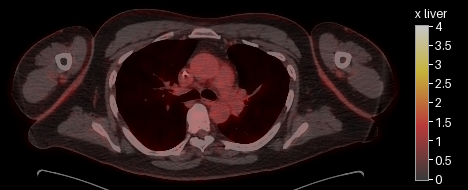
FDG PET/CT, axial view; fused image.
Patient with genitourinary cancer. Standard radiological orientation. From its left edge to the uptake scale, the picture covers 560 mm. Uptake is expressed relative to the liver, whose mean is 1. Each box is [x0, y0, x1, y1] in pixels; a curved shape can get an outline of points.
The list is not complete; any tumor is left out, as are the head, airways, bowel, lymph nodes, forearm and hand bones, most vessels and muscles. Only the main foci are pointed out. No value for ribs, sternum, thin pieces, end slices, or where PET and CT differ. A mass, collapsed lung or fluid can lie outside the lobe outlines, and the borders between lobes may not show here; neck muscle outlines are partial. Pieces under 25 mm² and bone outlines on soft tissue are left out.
Chest.
Lower lobe of the left lung [218, 115, 264, 143]: about 0.3 x liver. Lower lobe of the right lung, [130, 109, 185, 149], about 0.3 x liver. The upper lobe of the left lung is at [227, 46, 287, 131], about 0.2 x liver. Upper lobe of the right lung, [116, 42, 195, 125], about 0.2 x liver. Aorta, [191, 54, 218, 78] and [209, 101, 229, 122], about 0.9 x liver. The pulmonary artery is at [214, 66, 241, 112], about 0.9 x liver. The left paraspinal muscles are at [206, 144, 230, 157], about 0.3 x liver. The right paraspinal muscles are at [179, 147, 199, 160], about 0.3 x liver. Left humerus [334, 51, 350, 68]: about 0.2 x liver. Right humerus, [55, 53, 71, 69], about 0.2 x liver. The left scapula is at outline 304,122 307,123 305,130 295,137 286,147 283,147 286,141. Right scapula: outline 93,122 99,124 103,128 109,139 119,148 119,150 114,149 107,138 94,129 92,126. Sternum at [190, 28, 219, 38]. Vertebrae (parts of two levels), [187, 107, 209, 132] and [191, 137, 213, 151] and [191, 137, 202, 141], about 0.6 x liver. Right ribs at [154, 33, 168, 40] and [119, 51, 131, 62] and [109, 70, 115, 86] and [109, 96, 116, 117] and outline 123,127 125,127 135,139 146,148 147,152 156,154 146,154 141,152 128,140 and outline 188,135 187,140 178,154 158,155 160,153 159,152 165,152 166,150 177,146 185,140. The left ribs are at [242, 40, 256, 46] and [267, 52, 284, 60] and [287, 65, 295, 78] and [286, 90, 293, 110] and outline 277,123 280,125 275,133 258,148 241,151 226,148 222,141 243,145 251,144 259,141.